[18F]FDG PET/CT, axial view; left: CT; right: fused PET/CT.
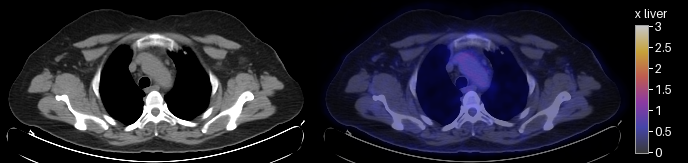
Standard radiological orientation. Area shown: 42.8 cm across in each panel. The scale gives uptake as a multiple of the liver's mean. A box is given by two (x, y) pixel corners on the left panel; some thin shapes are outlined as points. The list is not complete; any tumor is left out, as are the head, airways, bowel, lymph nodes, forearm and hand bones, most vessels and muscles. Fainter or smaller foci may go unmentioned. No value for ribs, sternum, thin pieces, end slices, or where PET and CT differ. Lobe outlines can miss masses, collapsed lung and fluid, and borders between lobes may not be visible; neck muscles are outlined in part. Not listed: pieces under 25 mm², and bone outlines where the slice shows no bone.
Thoracic level.
| Structure | Location | Uptake |
|---|---|---|
| left upper lobe | (165, 48)-(210, 120) | mean uptake 0.2 times the liver's |
| right upper lobe | (99, 46)-(143, 124) | mean uptake 0.2 times the liver's |
| aorta | (143, 57)-(171, 87) | - |
| left deep back muscles | (159, 122)-(175, 135) | mean uptake 0.3 times the liver's |
| right deep back muscles | (137, 122)-(153, 136) | - |
| left scapula | outline (245, 91) (251, 92) (253, 98) (243, 103) (235, 127) (229, 129) (227, 125) (230, 117) (222, 113) (228, 110) and (204, 120)-(212, 131) | mean uptake 0.3 times the liver's |
| right scapula | outline (62, 94) (67, 96) (76, 111) (101, 119) (107, 127) (105, 128) (91, 118) (84, 121) (85, 128) (76, 127) (76, 119) (67, 104) (56, 98) (57, 95) | - |
| sternum | (137, 34)-(173, 48) | - |
| vertebrae (parts of two levels) | (147, 92)-(161, 101) and outline (160, 102) (162, 111) (174, 123) (171, 124) (164, 119) (149, 120) (142, 127) (139, 127) (139, 124) (148, 113) (148, 104) (159, 104) | - |
| right ribs | (93, 73)-(99, 96) and (125, 109)-(144, 130) and (104, 116)-(115, 124) | - |
| left ribs | (210, 73)-(217, 94) and (164, 104)-(195, 126) and (202, 108)-(211, 117) | - |